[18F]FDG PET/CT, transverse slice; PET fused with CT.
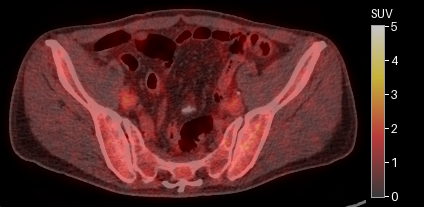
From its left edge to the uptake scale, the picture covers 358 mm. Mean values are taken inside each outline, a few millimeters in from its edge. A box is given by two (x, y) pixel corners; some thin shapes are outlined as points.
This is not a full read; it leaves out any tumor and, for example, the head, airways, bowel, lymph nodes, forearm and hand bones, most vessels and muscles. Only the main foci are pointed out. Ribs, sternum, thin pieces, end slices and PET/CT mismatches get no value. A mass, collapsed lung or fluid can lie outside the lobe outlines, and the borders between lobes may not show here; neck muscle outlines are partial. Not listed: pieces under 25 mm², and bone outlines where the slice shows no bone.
The slice passes through the pelvis.
| Structure | Location | Uptake |
|---|---|---|
| left iliac artery | (236, 92)-(241, 98) | - |
| right iliac artery | (122, 85)-(129, 95) | - |
| left iliac vein | (228, 99)-(242, 114) | - |
| right iliac vein | (122, 95)-(135, 107) | - |
| left gluteus maximus | outline (314, 138) (323, 139) (316, 151) (253, 175) (260, 161) (271, 153) | SUVmean 0.6 |
| right gluteus maximus | outline (36, 128) (61, 136) (89, 153) (101, 162) (112, 178) (97, 177) (51, 151) (40, 140) | SUVmean 0.6 |
| left gluteus medius | outline (333, 65) (338, 72) (338, 106) (330, 126) (265, 151) (270, 136) (319, 89) (325, 73) | SUVmean 0.7 |
| right gluteus medius | outline (31, 62) (38, 65) (45, 86) (58, 103) (92, 133) (98, 144) (96, 151) (83, 148) (61, 132) (34, 126) (25, 98) (26, 68) | SUVmean 0.7 |
| left gluteus minimus | outline (322, 53) (326, 53) (332, 63) (315, 91) (295, 111) (280, 118) (280, 108) (305, 86) (314, 62) | SUVmean 0.9 |
| right gluteus minimus | outline (43, 50) (52, 59) (56, 77) (84, 108) (87, 118) (77, 115) (54, 94) (40, 66) | SUVmean 0.9 |
| left iliopsoas | (236, 42)-(309, 106) | SUVmean 0.7 |
| right iliopsoas | (68, 42)-(122, 106) | SUVmean 0.7 |
| left ilium | outline (322, 41) (324, 47) (313, 62) (306, 83) (273, 115) (252, 166) (231, 180) (228, 170) (243, 118) (254, 108) (269, 102) (285, 86) (308, 48) (314, 42) | SUVmean 1.6 |
| right ilium | outline (50, 39) (64, 48) (82, 86) (121, 118) (119, 126) (129, 144) (135, 176) (132, 181) (122, 180) (108, 166) (90, 110) (60, 81) (53, 50) (46, 44) | SUVmean 1.5 |
| sacrum | outline (234, 121) (239, 125) (230, 159) (218, 177) (211, 176) (209, 169) (201, 165) (193, 174) (201, 179) (201, 183) (186, 184) (180, 191) (177, 185) (170, 188) (162, 183) (172, 176) (167, 169) (158, 169) (155, 178) (145, 181) (134, 167) (125, 123) (137, 129) (150, 153) (166, 162) (183, 164) (201, 160) (216, 150) | SUVmean 1.5 |